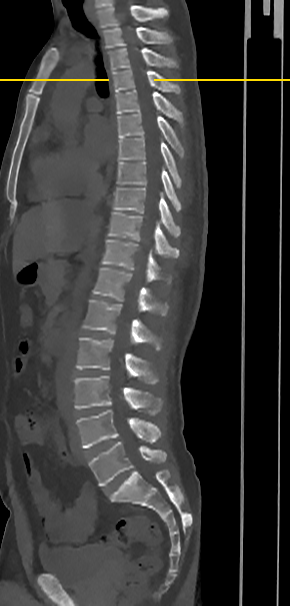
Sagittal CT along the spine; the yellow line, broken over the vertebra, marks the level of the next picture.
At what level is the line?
The line crosses the T4 vertebral body.
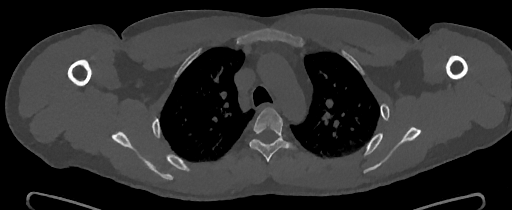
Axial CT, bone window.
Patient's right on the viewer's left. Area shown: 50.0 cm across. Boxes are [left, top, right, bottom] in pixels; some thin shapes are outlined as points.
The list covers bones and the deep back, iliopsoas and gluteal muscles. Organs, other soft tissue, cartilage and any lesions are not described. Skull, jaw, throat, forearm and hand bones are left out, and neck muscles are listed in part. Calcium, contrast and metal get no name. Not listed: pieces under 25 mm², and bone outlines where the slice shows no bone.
Labeled structures:
T4 vertebra: [253, 109, 283, 134] and [249, 139, 287, 162]
Left 2nd rib: [341, 50, 364, 73]
Left 3rd rib: [380, 104, 388, 120]
Left 4th rib: [365, 133, 382, 155]
Right 2nd rib: [175, 48, 200, 77]
Right 3rd rib: [152, 118, 159, 137]
Right 4th rib: [166, 155, 188, 170]
Sternum: [238, 28, 301, 44]
Left humerus: [445, 55, 469, 79]
Right humerus: [67, 58, 91, 86]
Left scapula: outline 411,127 420,129 420,134 410,142 402,143 394,149 380,166 365,171 368,167 380,163 401,142 405,133
Right scapula: outline 116,132 125,133 131,145 141,156 159,172 169,173 171,178 163,178 156,174 132,149 124,148 116,143 112,138 113,133
Left deep back muscles: [272, 151, 303, 178]
Right deep back muscles: [231, 151, 263, 178]